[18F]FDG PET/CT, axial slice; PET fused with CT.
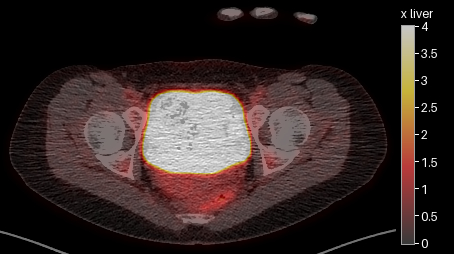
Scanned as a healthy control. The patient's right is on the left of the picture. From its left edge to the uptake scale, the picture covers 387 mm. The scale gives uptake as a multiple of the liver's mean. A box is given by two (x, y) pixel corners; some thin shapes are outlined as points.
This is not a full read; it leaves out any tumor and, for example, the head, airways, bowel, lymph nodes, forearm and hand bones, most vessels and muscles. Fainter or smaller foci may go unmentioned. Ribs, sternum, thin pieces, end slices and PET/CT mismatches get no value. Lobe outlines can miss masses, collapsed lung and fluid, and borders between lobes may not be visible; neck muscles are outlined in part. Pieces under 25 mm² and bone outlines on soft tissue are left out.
The slice passes through the pelvis.
The urinary bladder is at (196, 91)-(231, 117) and (212, 142)-(230, 152), peak above 4 times the liver's mean, the top of the scale. The left external iliac or femoral artery is at (257, 86)-(265, 94). Right external iliac or femoral artery at (126, 87)-(134, 94). The left external iliac or femoral vein is at (249, 92)-(257, 103). Right external iliac or femoral vein: (132, 92)-(142, 102). Left gluteus maximus outline (342, 143) (345, 144) (344, 160) (333, 174) (272, 203) (242, 222) (218, 225) (218, 216) (235, 201): mean uptake 0.2 times the liver's. The right gluteus maximus is at outline (51, 143) (77, 163) (144, 193) (164, 206) (176, 218) (176, 226) (158, 225) (64, 180) (55, 174) (49, 163), mean uptake 0.2 times the liver's. Left gluteus medius (317, 110)-(344, 154): mean uptake 0.3 times the liver's. The right gluteus medius is at (48, 96)-(80, 158), mean uptake 0.2 times the liver's. Left gluteus minimus at (305, 107)-(325, 152). The right gluteus minimus is at (69, 121)-(88, 154). Left iliopsoas (263, 81)-(294, 106): mean uptake 0.3 times the liver's. Right iliopsoas (101, 82)-(128, 106): mean uptake 0.3 times the liver's. Left hip bone around the acetabulum, outline (257, 104) (268, 110) (262, 129) (265, 140) (296, 146) (299, 150) (284, 168) (268, 174) (263, 174) (260, 149) (246, 117), mean uptake 0.5 times the liver's. The right hip bone around the acetabulum is at (97, 107)-(147, 178), mean uptake 0.5 times the liver's. Coccyx or lowest sacrum: (183, 213)-(207, 223). Left femur, (268, 106)-(310, 150), mean uptake 0.1 times the liver's. The right femur is at (84, 111)-(125, 154), mean uptake 0.1 times the liver's.
Increased uptake in or close to the urinary bladder lies at (142, 90)-(250, 173); peak above 4 times the liver's mean, the top of the scale. The bladder's area of uptake on PET is larger than its outline on the CT.